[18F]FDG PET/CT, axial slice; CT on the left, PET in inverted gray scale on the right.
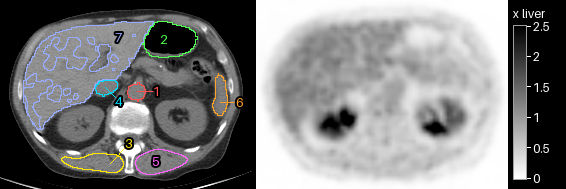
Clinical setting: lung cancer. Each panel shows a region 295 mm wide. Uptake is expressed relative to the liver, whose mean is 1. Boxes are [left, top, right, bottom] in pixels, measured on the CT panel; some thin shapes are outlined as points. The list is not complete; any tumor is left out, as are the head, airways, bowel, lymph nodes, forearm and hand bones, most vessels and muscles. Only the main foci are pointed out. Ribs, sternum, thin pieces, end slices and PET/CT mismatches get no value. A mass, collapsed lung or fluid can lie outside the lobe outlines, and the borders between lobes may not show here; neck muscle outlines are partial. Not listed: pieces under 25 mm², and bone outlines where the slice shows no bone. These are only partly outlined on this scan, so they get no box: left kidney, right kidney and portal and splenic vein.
Abdomen.
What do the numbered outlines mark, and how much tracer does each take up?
1: aorta, mean uptake 0.9 times the liver's
2: stomach, mean uptake 0.4 times the liver's
3: right deep back muscles, mean uptake 0.6 times the liver's
4: inferior vena cava, mean uptake 0.7 times the liver's
5: left deep back muscles, mean uptake 0.6 times the liver's
6: spleen
7: liver, here 1.0 times the whole liver's mean
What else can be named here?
Left adrenal gland: [149, 80, 156, 84]
Pancreas: [136, 57, 188, 85]; mean uptake 0.9 times the liver's
Right psoas: [105, 128, 109, 138]
Vertebrae (parts of two levels): [113, 103, 144, 114] and [112, 127, 138, 133] and [116, 141, 120, 145] and [120, 145, 139, 172]
Right ribs: [18, 81, 21, 97] and [34, 131, 44, 143] and [67, 151, 78, 154]
Left ribs: [229, 79, 232, 92] and [218, 122, 225, 133] and [186, 147, 199, 151]
On PET there is increased uptake at [168, 121, 189, 133], in or next to the left kidney (peak over 2.5 x liver, where the scale ends). Increased uptake in or close to the right kidney lies at [65, 109, 98, 132]; peak over 2.5 x liver, where the scale ends.